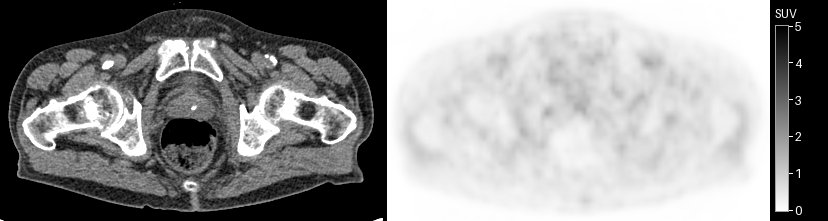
FDG PET/CT, axial slice; left: CT; right: PET, darker meaning more uptake.
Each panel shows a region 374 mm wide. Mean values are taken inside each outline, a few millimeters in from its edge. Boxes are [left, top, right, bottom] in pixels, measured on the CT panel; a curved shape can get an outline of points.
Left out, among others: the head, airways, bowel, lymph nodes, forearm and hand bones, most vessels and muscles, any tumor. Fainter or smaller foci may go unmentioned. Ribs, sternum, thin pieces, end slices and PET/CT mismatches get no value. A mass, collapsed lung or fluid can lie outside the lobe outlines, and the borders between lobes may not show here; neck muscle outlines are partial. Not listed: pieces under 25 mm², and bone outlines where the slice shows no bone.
Pelvic level.
The left femoral artery is at [265, 56, 275, 66]. Right femoral artery at [104, 54, 112, 67]. Left femoral vein at [253, 54, 263, 64]. Right femoral vein: [114, 54, 124, 66]. Left gluteus maximus [214, 148, 349, 197]: SUVmean about 0.6. The right gluteus maximus is at [31, 151, 169, 195], SUVmean about 0.5. Left iliopsoas, [281, 64, 313, 89], SUVmean about 0.7. Right iliopsoas [67, 65, 96, 89]: SUVmean about 0.7. The left acetabulum and ischium are at [237, 104, 278, 155], SUVmean about 0.7. Left pubic bone, [191, 41, 223, 81], SUVmean about 1.0. The right acetabulum and ischium are at [102, 99, 146, 155], SUVmean about 0.8. The right pubic bone is at [156, 41, 187, 81], SUVmean about 1.0. Coccyx or lowest sacrum: [184, 181, 196, 190]. Left femur [257, 83, 355, 143]: SUVmean about 0.6. Right femur, [23, 84, 125, 150], SUVmean about 0.5.